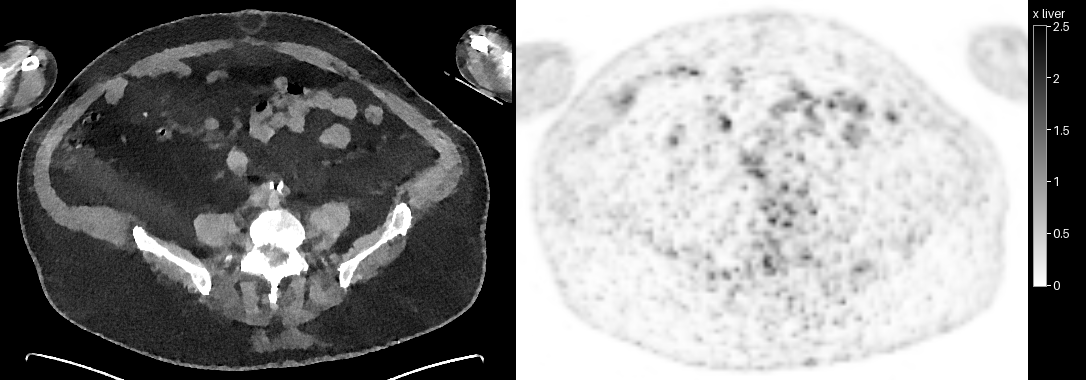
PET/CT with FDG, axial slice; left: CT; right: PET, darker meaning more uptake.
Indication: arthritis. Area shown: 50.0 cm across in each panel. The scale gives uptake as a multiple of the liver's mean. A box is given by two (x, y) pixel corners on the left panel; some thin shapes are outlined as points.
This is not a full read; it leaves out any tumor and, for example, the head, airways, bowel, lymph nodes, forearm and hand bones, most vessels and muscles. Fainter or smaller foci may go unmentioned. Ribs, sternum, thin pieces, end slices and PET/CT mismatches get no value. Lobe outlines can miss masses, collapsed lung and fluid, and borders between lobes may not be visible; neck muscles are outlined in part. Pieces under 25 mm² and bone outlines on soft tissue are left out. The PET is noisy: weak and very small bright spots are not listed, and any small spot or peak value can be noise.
Level of the iliac crests.
Anatomy and uptake:
Left common iliac artery: (277, 182)-(290, 195)
Right common iliac artery: (264, 182)-(273, 189)
Left common iliac vein: (268, 192)-(279, 203)
Right common iliac vein: (248, 190)-(265, 205)
Left deep back muscles: (281, 276)-(339, 322); mean uptake 0.3 times the liver's
Right deep back muscles: (214, 272)-(267, 323); mean uptake 0.3 times the liver's
Left gluteus medius: (355, 238)-(404, 282); mean uptake 0.3 times the liver's
Right gluteus medius: (143, 256)-(191, 291); mean uptake 0.2 times the liver's
Left psoas: (308, 204)-(347, 245); mean uptake 0.3 times the liver's
Left iliopsoas: (355, 213)-(390, 248)
Right psoas: (197, 213)-(239, 246); mean uptake 0.3 times the liver's
Right iliacus: (167, 244)-(199, 263)
Left ilium: outline (401, 201) (409, 206) (412, 214) (409, 227) (362, 259) (344, 290) (339, 282) (339, 267) (384, 236) (393, 219) (394, 208); mean uptake 0.4 times the liver's
Right ilium: outline (135, 224) (139, 224) (147, 237) (170, 254) (205, 269) (211, 281) (208, 296) (202, 296) (182, 266) (138, 247) (132, 236); mean uptake 0.4 times the liver's
Vertebrae (parts of two levels): (250, 211)-(304, 243) and (241, 251)-(258, 271) and (288, 251)-(307, 270) and (224, 254)-(234, 262) and outline (255, 261) (263, 261) (270, 271) (279, 274) (288, 261) (298, 269) (297, 274) (288, 274) (278, 280) (274, 303) (270, 302) (272, 283) (269, 278) (263, 273) (253, 274) (249, 271); mean uptake 0.7 times the liver's